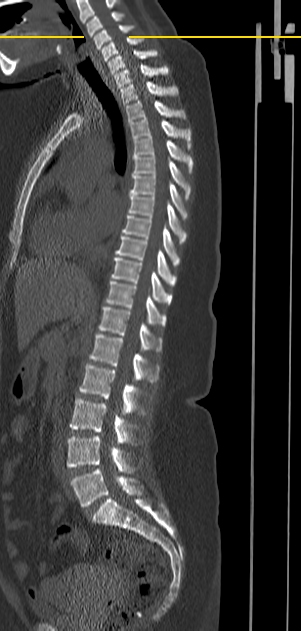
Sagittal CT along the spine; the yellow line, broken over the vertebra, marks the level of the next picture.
The slice is at C4.
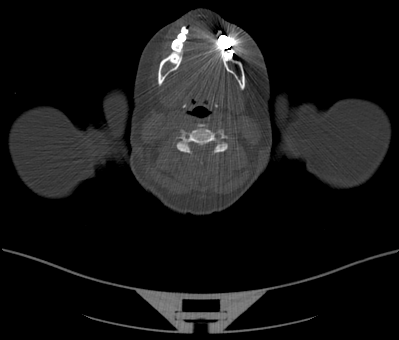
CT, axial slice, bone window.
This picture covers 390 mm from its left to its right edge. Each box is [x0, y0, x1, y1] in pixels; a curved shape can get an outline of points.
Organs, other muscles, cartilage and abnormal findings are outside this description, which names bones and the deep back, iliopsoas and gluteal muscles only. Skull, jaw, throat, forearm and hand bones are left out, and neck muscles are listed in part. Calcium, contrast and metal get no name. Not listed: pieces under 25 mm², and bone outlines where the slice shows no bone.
[{"structure": "C4 vertebra", "location": "[177, 129, 215, 152] and [214, 144, 227, 151] and [217, 130, 227, 137]"}, {"structure": "left deep back muscles (part)", "location": "[211, 166, 219, 176]"}]